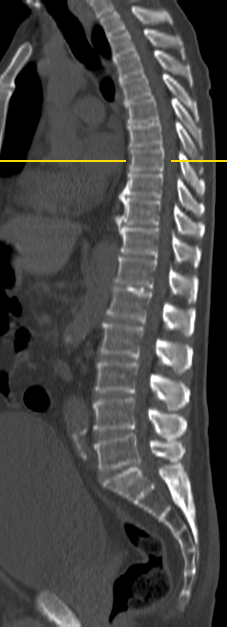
Sagittal CT along the spine; the yellow line, broken over the vertebra, marks the level of the next picture.
The line runs through the body of T8.
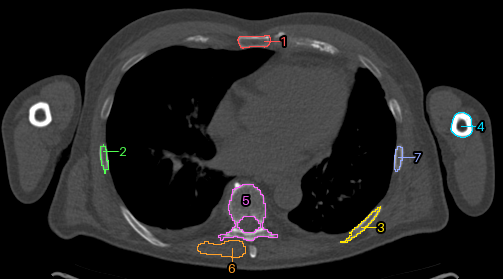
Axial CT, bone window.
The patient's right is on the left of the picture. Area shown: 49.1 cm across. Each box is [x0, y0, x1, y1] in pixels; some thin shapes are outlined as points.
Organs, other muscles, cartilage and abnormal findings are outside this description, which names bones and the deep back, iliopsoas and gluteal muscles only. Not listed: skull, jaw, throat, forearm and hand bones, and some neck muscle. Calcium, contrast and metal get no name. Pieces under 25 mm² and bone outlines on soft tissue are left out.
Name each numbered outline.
1: sternum
2: right rib 7
3: left rib 8
4: left humerus
5: T8
6: right paraspinal muscles
7: left rib 7
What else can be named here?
Part of T7: [249, 244, 256, 257]
Left rib 4: [317, 41, 337, 53]
Left rib 5: [360, 57, 380, 77]
Left rib 6: [389, 100, 400, 122]
Right rib 5: [121, 54, 145, 71]
Right rib 6: [101, 97, 111, 119]
Right rib 8: outline 121,207 130,212 131,216 158,241 170,245 155,245 141,236 126,219
Right humerus: [29, 101, 51, 127]
Left paraspinal muscles: [257, 240, 307, 257]